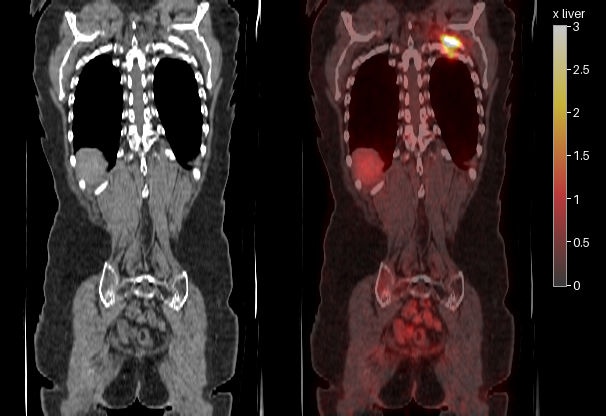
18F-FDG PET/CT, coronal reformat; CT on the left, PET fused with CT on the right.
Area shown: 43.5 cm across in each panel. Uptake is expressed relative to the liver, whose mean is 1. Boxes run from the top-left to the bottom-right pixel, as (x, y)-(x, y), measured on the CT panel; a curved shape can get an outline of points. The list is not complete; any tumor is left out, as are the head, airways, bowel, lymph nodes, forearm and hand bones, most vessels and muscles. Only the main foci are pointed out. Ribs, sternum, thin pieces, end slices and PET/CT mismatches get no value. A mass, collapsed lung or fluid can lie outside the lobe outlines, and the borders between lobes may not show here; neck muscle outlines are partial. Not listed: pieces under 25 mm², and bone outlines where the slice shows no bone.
The plane lies in the back part of the trunk.
[{"structure": "liver", "location": "(77, 150)-(107, 184)", "uptake": "mean uptake on this slice 0.9 times the whole liver's mean"}, {"structure": "lower lobe of the left lung", "location": "(154, 59)-(201, 159)", "uptake": "about 0.2 x liver"}, {"structure": "lower lobe of the right lung", "location": "(73, 63)-(121, 165)", "uptake": "about 0.2 x liver"}, {"structure": "upper lobe of the right lung", "location": "(91, 56)-(110, 62)"}, {"structure": "left paraspinal muscles", "location": "(148, 156)-(184, 277) and (137, 19)-(154, 46)", "uptake": "about 0.3 x liver"}, {"structure": "right paraspinal muscles", "location": "(101, 163)-(141, 277) and (114, 22)-(131, 49)", "uptake": "about 0.3 x liver"}, {"structure": "left gluteus maximus", "location": "(161, 285)-(209, 415)", "uptake": "about 0.2 x liver"}, {"structure": "right gluteus maximus", "location": "(64, 275)-(116, 415)", "uptake": "about 0.3 x liver"}, {"structure": "left iliac bone", "location": "(173, 272)-(187, 309)", "uptake": "about 0.3 x liver"}, {"structure": "right iliac bone", "location": "(100, 263)-(116, 306)", "uptake": "about 0.6 x liver"}, {"structure": "sacrum", "location": "outline (139, 275) (151, 275) (158, 284) (153, 284) (152, 281) (148, 281) (147, 277) (142, 277) (141, 281) (134, 282) (132, 290) (129, 290) (126, 296) (122, 296) (121, 299) (113, 302) (113, 291) (116, 290) (118, 285) (121, 285) (122, 282) (132, 285) (131, 278) (138, 278) and (160, 285)-(175, 306) and (134, 285)-(154, 296)", "uptake": "about 0.4 x liver"}, {"structure": "left scapula", "location": "outline (202, 3) (207, 3) (207, 8) (199, 22) (198, 33) (201, 38) (204, 38) (204, 43) (209, 53) (210, 87) (207, 87) (209, 63) (202, 41) (198, 40) (195, 31) (190, 30) (189, 27) (186, 30) (177, 30) (175, 27) (175, 25) (182, 25) (183, 22) (193, 22) (197, 15) (198, 6) (201, 6)"}, {"structure": "right scapula", "location": "outline (66, 13) (72, 13) (75, 19) (75, 27) (80, 34) (85, 34) (86, 38) (89, 37) (89, 34) (93, 34) (94, 31) (102, 34) (102, 37) (95, 37) (91, 43) (88, 43) (87, 40) (77, 41) (63, 66) (65, 69) (61, 75) (63, 96) (60, 99) (59, 69) (64, 62) (67, 50) (74, 43) (73, 31) (69, 27)"}, {"structure": "vertebrae (parts of 10 levels)", "location": "(133, 22)-(135, 27) and (131, 38)-(137, 46) and (114, 44)-(122, 52) and (146, 44)-(153, 52) and (125, 47)-(144, 62) and (122, 59)-(132, 71) and (139, 59)-(149, 68) and (128, 75)-(130, 87) and (141, 75)-(146, 87) and (128, 94)-(132, 105) and (143, 94)-(146, 102) and (129, 109)-(133, 121) and (144, 109)-(151, 130) and (127, 125)-(139, 149) and (141, 125)-(157, 149) and (125, 153)-(132, 159) and (141, 160)-(146, 174) and (143, 185)-(147, 196)"}, {"structure": "right ribs", "location": "outline (107, 44) (111, 44) (112, 49) (109, 49) (108, 52) (100, 52) (99, 55) (94, 55) (93, 58) (89, 58) (88, 62) (85, 62) (80, 68) (76, 68) (79, 59) (83, 59) (84, 56) (89, 56) (90, 53) (99, 50) (100, 47) (106, 47) and (112, 59)-(119, 65) and (121, 75)-(126, 83) and (71, 78)-(77, 87) and (123, 91)-(127, 99) and (68, 94)-(73, 105) and (122, 109)-(127, 118) and (68, 113)-(72, 121) and (121, 128)-(126, 133) and (68, 131)-(72, 140) and (117, 150)-(122, 155) and (70, 156)-(74, 165) and (79, 178)-(83, 187) and (95, 181)-(106, 193)"}, {"structure": "left ribs", "location": "(169, 34)-(187, 49) and (155, 44)-(169, 52) and (184, 56)-(196, 65) and (152, 59)-(157, 65) and (196, 72)-(202, 83) and (147, 75)-(153, 83) and (199, 88)-(205, 99) and (148, 91)-(153, 99) and (202, 106)-(206, 115) and (150, 106)-(157, 115) and (203, 125)-(208, 133) and (157, 125)-(163, 133) and (201, 144)-(205, 155) and (166, 150)-(173, 159) and (194, 169)-(199, 177)"}]
Focal uptake at the edge of a left rib, at (163, 34)-(185, 58): peak above the display maximum of 3 x liver.